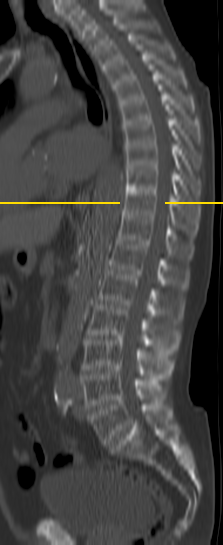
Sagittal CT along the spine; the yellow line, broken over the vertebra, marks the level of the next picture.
Level: T10.
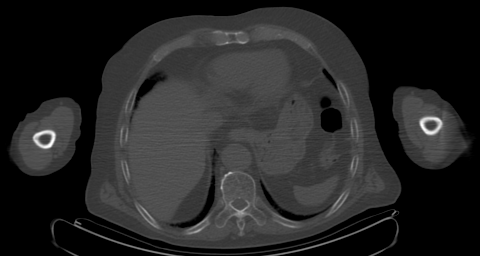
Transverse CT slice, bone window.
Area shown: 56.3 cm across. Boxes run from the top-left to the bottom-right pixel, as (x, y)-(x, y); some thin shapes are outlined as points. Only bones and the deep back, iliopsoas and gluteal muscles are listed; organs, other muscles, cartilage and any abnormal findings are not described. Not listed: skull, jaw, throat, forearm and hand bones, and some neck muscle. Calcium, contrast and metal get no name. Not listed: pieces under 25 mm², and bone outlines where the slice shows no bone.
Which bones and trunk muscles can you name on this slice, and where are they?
The part of T9 is at (236, 217)-(244, 234). T10 vertebra at (215, 172)-(266, 227). Left 6th rib at (338, 83)-(348, 106). Left 7th rib: (351, 121)-(357, 139). Left 8th rib at (350, 157)-(357, 175). The left 9th rib is at (326, 191)-(347, 217). Left 10th rib at (272, 213)-(298, 227). The right 6th rib is at (125, 91)-(135, 112). Right 7th rib: (120, 127)-(127, 146). Right 8th rib: (122, 161)-(129, 184). Right 9th rib: (136, 204)-(160, 229). Right 10th rib: (186, 215)-(210, 233). Sternum at (219, 31)-(245, 44). Left humerus: (419, 115)-(442, 135). Right humerus at (32, 128)-(56, 149). Left deep back muscles: (245, 221)-(281, 234). Right deep back muscles: (204, 222)-(236, 237).